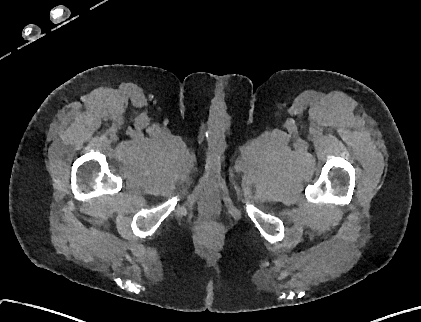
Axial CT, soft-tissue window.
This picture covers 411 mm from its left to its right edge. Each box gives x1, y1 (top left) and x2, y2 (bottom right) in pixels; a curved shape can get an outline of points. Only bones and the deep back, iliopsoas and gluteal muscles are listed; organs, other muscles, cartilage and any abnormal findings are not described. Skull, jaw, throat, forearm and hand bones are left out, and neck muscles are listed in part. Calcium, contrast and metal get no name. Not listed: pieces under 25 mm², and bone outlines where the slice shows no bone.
Pelvic level.
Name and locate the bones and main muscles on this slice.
Labeled structures:
- Left ischiopubic ramus and ischium: x1=245 y1=205 x2=284 y2=243
- Right ischiopubic ramus and ischium: x1=131 y1=197 x2=176 y2=237
- Left femur: x1=306 y1=155 x2=356 y2=204
- Right femur: x1=71 y1=149 x2=121 y2=200
- Left gluteus maximus: x1=259 y1=216 x2=364 y2=289
- Right gluteus maximus: x1=53 y1=207 x2=160 y2=279